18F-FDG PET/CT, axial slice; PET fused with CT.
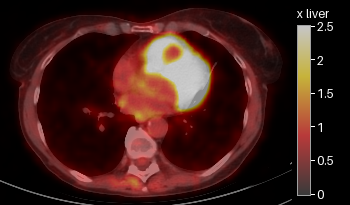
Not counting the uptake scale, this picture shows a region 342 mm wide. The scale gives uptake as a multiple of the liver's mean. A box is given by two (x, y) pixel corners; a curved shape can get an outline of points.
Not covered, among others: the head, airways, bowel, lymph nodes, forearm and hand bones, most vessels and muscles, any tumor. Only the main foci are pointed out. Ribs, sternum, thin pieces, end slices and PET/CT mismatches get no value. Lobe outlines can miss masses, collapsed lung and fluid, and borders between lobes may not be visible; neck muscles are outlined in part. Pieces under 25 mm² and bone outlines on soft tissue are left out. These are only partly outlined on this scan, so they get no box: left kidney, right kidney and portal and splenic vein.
Chest.
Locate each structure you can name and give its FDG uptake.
Anatomy and uptake:
- Left lower lobe: (162, 68)-(246, 169); mean uptake 0.3 times the liver's
- Right lower lobe: (38, 86)-(136, 175); mean uptake 0.3 times the liver's
- Right middle lobe: (41, 34)-(136, 97); mean uptake 0.2 times the liver's
- Left upper lobe: outline (192, 31) (222, 45) (237, 63) (239, 70) (226, 67) (222, 75) (211, 81) (214, 68) (201, 50) (189, 40); mean uptake 0.2 times the liver's
- Myocardium: (160, 59)-(205, 104); over 2.5 x liver, where the scale ends
- Left atrium: (120, 90)-(173, 116); mean uptake 1.0 times the liver's
- Right atrium: (113, 53)-(135, 90); mean uptake 0.9 times the liver's
- Left ventricle: (154, 73)-(194, 99); mean uptake 1.0 times the liver's
- Right ventricle: (143, 39)-(192, 69); mean uptake 2.2 times the liver's
- Aorta: (148, 117)-(168, 137); mean uptake 0.8 times the liver's
- Left deep back muscles: (149, 175)-(189, 190); mean uptake 0.7 times the liver's
- Right deep back muscles: (106, 177)-(140, 191); mean uptake 1.1 times the liver's
- Sternum: (131, 26)-(155, 31)
- Vertebrae (parts of two levels): (125, 131)-(155, 158) and (149, 161)-(156, 167) and (127, 167)-(158, 180)
- Right ribs: (41, 53)-(52, 69) and (34, 87)-(38, 104) and (38, 122)-(46, 145) and (71, 171)-(91, 181)
- Left ribs: (234, 55)-(245, 68) and (245, 79)-(251, 95) and (243, 110)-(247, 126) and (200, 152)-(230, 176)